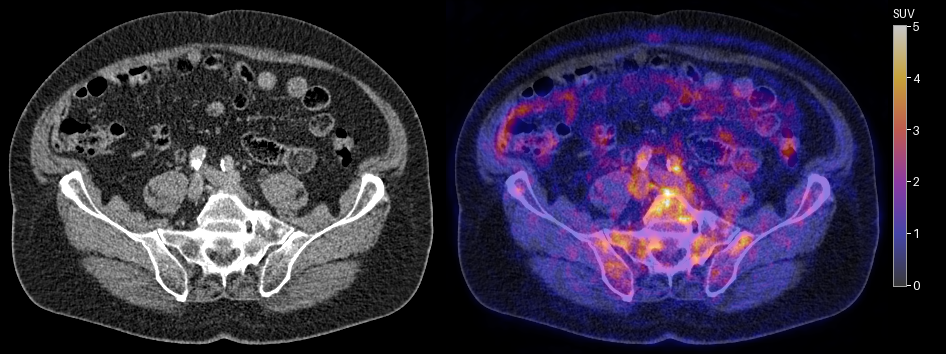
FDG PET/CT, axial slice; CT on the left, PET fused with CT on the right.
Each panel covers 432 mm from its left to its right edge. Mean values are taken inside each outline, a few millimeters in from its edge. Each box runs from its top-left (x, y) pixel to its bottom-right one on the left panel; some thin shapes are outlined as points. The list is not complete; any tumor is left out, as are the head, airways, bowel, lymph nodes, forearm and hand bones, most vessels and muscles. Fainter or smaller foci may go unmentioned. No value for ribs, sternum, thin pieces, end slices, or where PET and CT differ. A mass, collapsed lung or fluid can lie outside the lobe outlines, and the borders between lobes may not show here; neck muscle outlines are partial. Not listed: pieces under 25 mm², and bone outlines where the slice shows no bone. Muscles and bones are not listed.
Pelvic level.
Structures:
Left iliac artery: (220, 156) to (242, 181)
Right iliac artery: (189, 146) to (205, 169); SUVmean 2.7
Left iliac vein: outline (208, 166) (236, 182) (254, 197) (254, 201) (246, 202) (234, 193) (212, 184) (205, 176) (205, 168); SUVmean 2.2
Right common iliac vein: (188, 174) to (202, 201); SUVmean 2.5
There is a focus of increased uptake in the spine (peak above SUV 5, the top of the scale), at (216, 198) to (224, 207). There is a focus of increased uptake in the spine (peak SUV 4.7 in this picture), at (210, 206) to (214, 212).